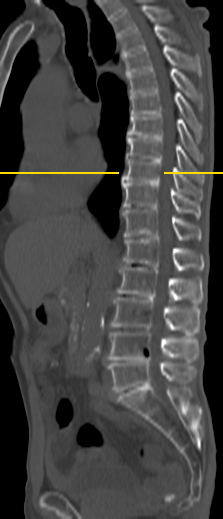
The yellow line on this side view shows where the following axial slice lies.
The line crosses the T10 vertebral body.
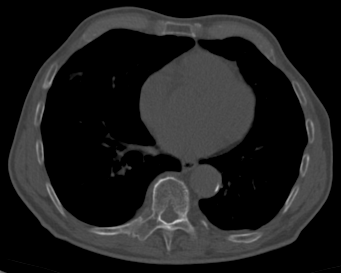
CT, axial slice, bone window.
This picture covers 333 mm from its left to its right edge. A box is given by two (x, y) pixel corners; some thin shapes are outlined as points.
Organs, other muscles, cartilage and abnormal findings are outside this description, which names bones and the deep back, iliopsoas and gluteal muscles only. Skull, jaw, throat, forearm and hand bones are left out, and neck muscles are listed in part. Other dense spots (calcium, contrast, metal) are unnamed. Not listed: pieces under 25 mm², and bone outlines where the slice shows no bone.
The part of T9 is at (163, 231)-(171, 249). T10 vertebra at (134, 177)-(196, 239). Left 5th rib at (265, 49)-(273, 61). Left 6th rib: (292, 82)-(305, 104). Left 7th rib at (306, 119)-(313, 142). Left 8th rib at (300, 154)-(308, 176). Left 9th rib: (283, 186)-(298, 212). Left 10th rib: (226, 233)-(259, 242). Right 6th rib at (43, 65)-(56, 89). The right 7th rib is at (34, 103)-(44, 125). Right 8th rib: (37, 142)-(42, 164). Right 9th rib at (46, 183)-(65, 216). The right 10th rib is at outline (140, 216) (143, 216) (143, 219) (135, 225) (132, 234) (111, 233) (106, 235) (92, 230) (126, 225). Sternum: (160, 22)-(195, 35). The left deep back muscles are at (174, 234)-(224, 253). Right deep back muscles at (122, 236)-(162, 252).